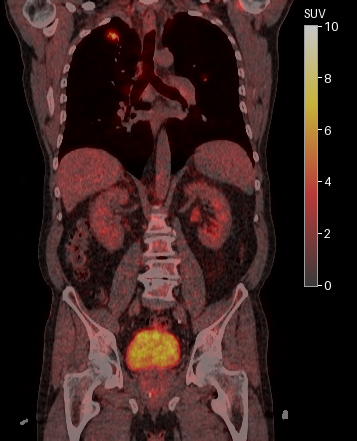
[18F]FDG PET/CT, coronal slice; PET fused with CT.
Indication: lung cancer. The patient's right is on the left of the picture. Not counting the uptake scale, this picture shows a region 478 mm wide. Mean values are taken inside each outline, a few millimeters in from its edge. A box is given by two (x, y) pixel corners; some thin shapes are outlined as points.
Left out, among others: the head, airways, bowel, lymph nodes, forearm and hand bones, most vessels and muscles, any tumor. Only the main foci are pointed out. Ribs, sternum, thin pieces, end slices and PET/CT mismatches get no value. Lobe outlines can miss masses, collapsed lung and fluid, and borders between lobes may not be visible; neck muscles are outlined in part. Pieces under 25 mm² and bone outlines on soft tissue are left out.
The plane lies in the middle of the trunk.
| Structure | Location | Uptake |
|---|---|---|
| right adrenal gland | (121, 175)-(128, 183) | - |
| urinary bladder | (126, 328)-(176, 369) | peak SUV 7.6 in this picture |
| left kidney | (186, 184)-(231, 249) | SUVmean about 2.0, similar to the liver |
| right kidney | (90, 188)-(128, 250) | SUVmean about 2.0, similar to the liver |
| liver | (57, 148)-(122, 213) | SUVmean about 1.9 |
| left lower lobe | (166, 94)-(253, 172) | SUVmean about 0.4, well below the liver |
| right lower lobe | (58, 94)-(151, 177) and (136, 105)-(147, 108) and (131, 114)-(133, 117) | SUVmean about 0.4, well below the liver |
| left upper lobe | (162, 13)-(238, 102) | SUVmean about 0.3, well below the liver |
| right upper lobe | (67, 19)-(139, 108) | SUVmean about 0.4, well below the liver |
| spleen | (193, 141)-(253, 194) | SUVmean about 1.5, below the liver |
| left atrium | (145, 107)-(161, 117) | - |
| aorta | (155, 131)-(170, 200) and (155, 51)-(172, 65) | SUVmean about 1.4, below the liver |
| left iliac vein | (175, 300)-(186, 322) | - |
| right iliac vein | (129, 297)-(139, 311) | - |
| pulmonary artery | (170, 79)-(194, 102) | SUVmean about 1.5, below the liver |
| left gluteus medius | (237, 298)-(253, 363) | SUVmean about 1.0 |
| right gluteus medius | (51, 302)-(73, 376) | SUVmean about 1.2 |
| left gluteus minimus | (223, 315)-(238, 365) | SUVmean about 0.9 |
| right gluteus minimus | (70, 312)-(88, 367) | SUVmean about 1.1 |
| left iliopsoas | outline (179, 233) (199, 268) (203, 285) (202, 311) (205, 312) (217, 300) (222, 300) (230, 293) (234, 293) (228, 309) (203, 329) (195, 329) (193, 326) (192, 313) (189, 311) (180, 290) (180, 255) (176, 245) | SUVmean about 1.1 |
| right iliopsoas | outline (133, 244) (137, 246) (139, 251) (140, 269) (136, 274) (135, 286) (130, 297) (117, 317) (116, 329) (110, 331) (107, 327) (98, 324) (91, 318) (82, 309) (82, 306) (87, 310) (105, 310) (108, 307) (110, 289) (112, 288) (112, 281) (115, 279) (115, 272) (124, 253) | SUVmean about 1.0 |
| left ilium and acetabulum | outline (239, 283) (242, 283) (247, 294) (235, 311) (231, 313) (224, 327) (221, 338) (221, 357) (217, 361) (207, 359) (198, 366) (196, 374) (202, 381) (199, 386) (193, 382) (187, 384) (186, 373) (199, 332) (211, 325) (229, 309) | SUVmean about 1.2 |
| left inferior pubic (ischiopubic) ramus | (168, 396)-(177, 410) | - |
| right ilium and acetabulum | outline (67, 285) (72, 287) (76, 301) (81, 309) (98, 325) (109, 330) (114, 336) (122, 377) (120, 387) (107, 386) (106, 383) (113, 372) (102, 361) (91, 361) (88, 357) (90, 343) (86, 327) (79, 315) (63, 299) (63, 289) | SUVmean about 1.2 |
| right inferior pubic (ischiopubic) ramus | (129, 400)-(137, 412) | - |
| left clavicle | (201, 0)-(208, 1) | - |
| right clavicle | (82, 2)-(93, 10) | SUVmean about 0.7 |
| left femur | (196, 358)-(247, 440) | SUVmean about 0.8 |
| right femur | (63, 358)-(111, 440) | SUVmean about 0.8 |
| left humerus | (239, 0)-(269, 14) | SUVmean about 0.6 |
| right humerus | (23, 0)-(55, 27) | SUVmean about 0.4 |
| right scapula | (43, 19)-(56, 35) and (46, 88)-(53, 113) and (66, 2)-(74, 12) | SUVmean about 1.1 |
| vertebrae (parts of five levels) | (140, 0)-(153, 3) and (147, 214)-(170, 232) and (143, 236)-(174, 254) and (147, 259)-(178, 277) and (141, 276)-(177, 299) | SUVmean about 1.5 |
| right ribs | (98, 19)-(109, 25) and (80, 30)-(89, 37) and (68, 47)-(75, 53) and (63, 64)-(69, 72) and (61, 79)-(66, 87) and (60, 94)-(66, 102) and (60, 111)-(64, 123) and (56, 135)-(61, 147) and (53, 158)-(57, 170) and (54, 188)-(58, 196) and (57, 214)-(60, 220) | - |
| left ribs | (189, 11)-(201, 16) and (211, 19)-(221, 25) and (228, 38)-(234, 42) and (235, 51)-(240, 59) and (237, 69)-(243, 78) and (239, 86)-(244, 95) and (239, 101)-(246, 113) and (246, 126)-(250, 138) and (253, 152)-(257, 160) and (255, 180)-(259, 189) and (254, 216)-(257, 220) | - |
There is a focus of increased uptake in the right lung field, in or next to the right upper lobe (peak SUV 5.6 in this picture), at (107, 30)-(117, 40). A focus of increased uptake lies in the left arm or shoulder, at (237, 2)-(241, 8); peak SUV 3.6 in this picture.